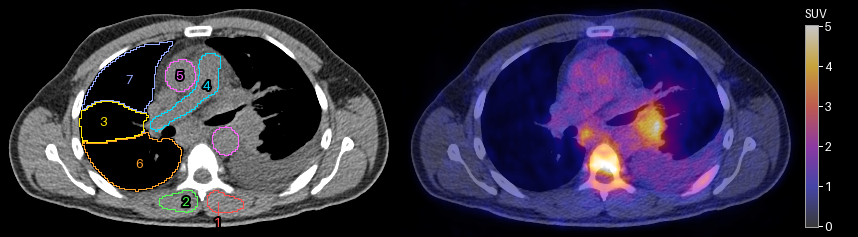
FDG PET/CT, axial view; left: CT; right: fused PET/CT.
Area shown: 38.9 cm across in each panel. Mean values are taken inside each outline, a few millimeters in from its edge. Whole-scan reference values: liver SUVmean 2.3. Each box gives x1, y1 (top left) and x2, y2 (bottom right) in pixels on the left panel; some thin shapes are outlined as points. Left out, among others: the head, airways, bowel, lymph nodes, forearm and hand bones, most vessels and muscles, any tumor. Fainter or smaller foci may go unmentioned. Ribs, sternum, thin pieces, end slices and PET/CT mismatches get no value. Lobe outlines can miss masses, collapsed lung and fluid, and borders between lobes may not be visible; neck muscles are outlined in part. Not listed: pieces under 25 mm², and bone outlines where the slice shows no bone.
The slice passes through the chest.
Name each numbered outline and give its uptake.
1: left deep back muscles, SUVmean about 1.1
2: right deep back muscles, SUVmean about 0.9
3: right middle lobe, SUVmean about 0.5, well below the liver
4: pulmonary artery, SUVmean about 1.7, below the liver
5: aorta, SUVmean about 1.9, below the liver
6: right lower lobe, SUVmean about 0.6, well below the liver
7: right upper lobe, SUVmean about 0.5, well below the liver
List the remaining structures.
Left lower lobe: x1=304 y1=107 x2=312 y2=111
Left upper lobe: x1=207 y1=36 x2=320 y2=142; SUVmean about 1.1, below the liver
Left scapula: outline 346,137 352,141 352,147 341,155 332,177 318,191 313,193 312,190 333,171 343,139
Right scapula: outline 50,144 55,147 59,159 70,175 78,182 90,187 93,193 85,191 74,183 59,162 48,158 45,151
Sternum: x1=185 y1=26 x2=211 y2=36
Vertebrae (parts of two levels): outline 200,144 209,147 216,161 216,177 232,187 232,193 219,186 205,191 192,186 176,188 188,177 188,157 and x1=199 y1=192 x2=204 y2=199; SUVmean about 4.4
Right ribs: x1=99 y1=49 x2=124 y2=69 and x1=72 y1=92 x2=83 y2=118 and x1=73 y1=139 x2=83 y2=158 and x1=181 y1=165 x2=185 y2=173 and x1=90 y1=172 x2=121 y2=197
Left ribs: x1=267 y1=36 x2=294 y2=58 and x1=316 y1=86 x2=326 y2=109 and x1=321 y1=130 x2=329 y2=148 and x1=279 y1=167 x2=315 y2=195
A focus of increased uptake lies in the chest, left of the midline, next to the left upper lobe and the aorta, at x1=233 y1=105 x2=261 y2=144; peak over SUV 5, where the scale ends. Focal uptake in the chest, right of the midline, next to the right lower lobe, at x1=179 y1=128 x2=190 y2=142: peak SUV 4.1 in this picture. Focal uptake in the chest, near the midline, next to the spine and the aorta, at x1=198 y1=139 x2=208 y2=146: peak SUV 3.5 in this picture. At the edge of a vertebra, degenerative change or muscle can take up FDG; infection, inflammation or a tumor can look the same.